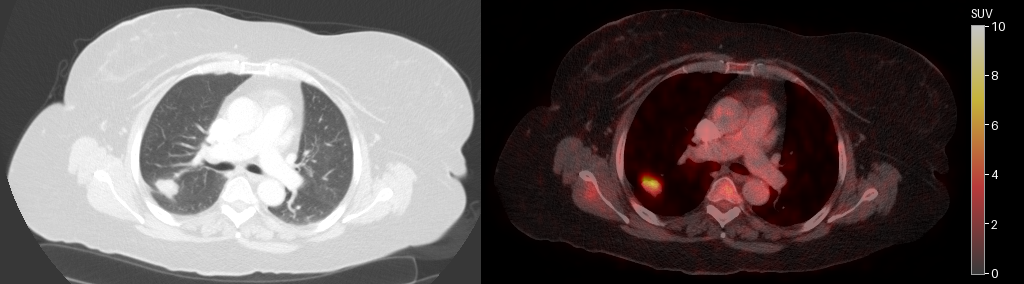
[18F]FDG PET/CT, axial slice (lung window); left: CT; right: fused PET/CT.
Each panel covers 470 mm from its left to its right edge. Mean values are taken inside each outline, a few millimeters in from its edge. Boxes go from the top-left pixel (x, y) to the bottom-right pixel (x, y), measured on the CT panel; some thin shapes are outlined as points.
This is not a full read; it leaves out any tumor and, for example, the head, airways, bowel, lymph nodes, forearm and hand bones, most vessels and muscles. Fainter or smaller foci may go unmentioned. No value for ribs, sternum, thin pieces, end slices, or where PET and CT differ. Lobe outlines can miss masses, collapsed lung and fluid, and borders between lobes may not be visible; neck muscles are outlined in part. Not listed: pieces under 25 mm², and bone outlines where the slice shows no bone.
The slice passes through the chest.
Left lower lobe, (269, 189) to (335, 225), SUVmean about 0.8. Right lower lobe at outline (221, 175) (226, 180) (217, 199) (198, 213) (169, 213) (153, 197) (202, 194) (211, 189). The left upper lobe is at (296, 81) to (352, 205), SUVmean about 0.6. Right upper lobe, (139, 74) to (249, 196), SUVmean about 0.7. The aorta is at (227, 98) to (255, 133) and (258, 178) to (283, 205), SUVmean about 2.0. The pulmonary artery is at outline (272, 106) (282, 106) (286, 110) (285, 123) (275, 138) (275, 146) (286, 165) (297, 175) (295, 185) (279, 182) (259, 163) (257, 154) (237, 160) (221, 159) (212, 154) (213, 147) (249, 134) (264, 110), SUVmean about 2.1. Left deep back muscles (243, 220) to (272, 240): SUVmean about 0.9. Right deep back muscles, (203, 218) to (232, 236), SUVmean about 0.7. The left scapula is at (344, 188) to (392, 220). The right scapula is at (95, 170) to (143, 221). Sternum at (240, 62) to (270, 73). Vertebra, (224, 177) to (254, 203) and (223, 207) to (254, 226), SUVmean about 3.1. The right ribs are at (132, 132) to (140, 182) and (149, 204) to (180, 225). The left ribs are at (353, 138) to (360, 183) and (313, 207) to (343, 231).
Focal uptake in the right lung field, in or next to the right upper lobe, at (156, 176) to (174, 189): peak SUV 7.2 in this picture.